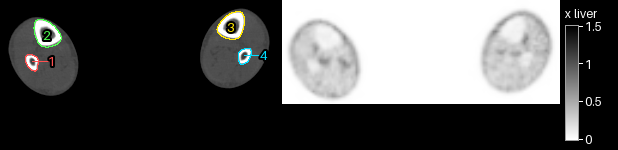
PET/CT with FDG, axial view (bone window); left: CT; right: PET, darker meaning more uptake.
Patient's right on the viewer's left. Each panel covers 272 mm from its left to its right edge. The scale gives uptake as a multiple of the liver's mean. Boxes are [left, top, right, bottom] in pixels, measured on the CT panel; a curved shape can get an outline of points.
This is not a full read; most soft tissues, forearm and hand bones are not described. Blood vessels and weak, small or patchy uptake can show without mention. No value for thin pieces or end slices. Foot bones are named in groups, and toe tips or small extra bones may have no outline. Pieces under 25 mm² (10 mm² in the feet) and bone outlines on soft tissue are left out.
The slice passes through the lower legs.
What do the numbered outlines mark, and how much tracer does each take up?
1: right fibula
2: right tibia, about 0.1 x liver
3: left tibia, about 0.1 x liver
4: left fibula